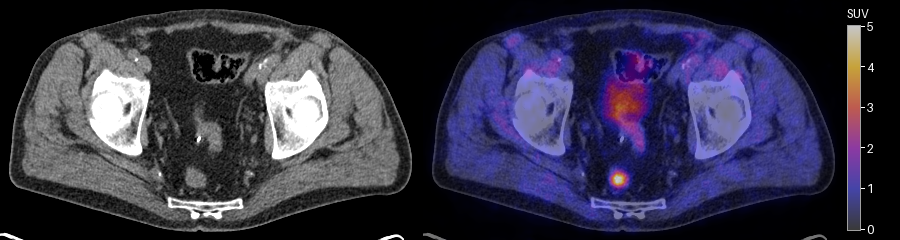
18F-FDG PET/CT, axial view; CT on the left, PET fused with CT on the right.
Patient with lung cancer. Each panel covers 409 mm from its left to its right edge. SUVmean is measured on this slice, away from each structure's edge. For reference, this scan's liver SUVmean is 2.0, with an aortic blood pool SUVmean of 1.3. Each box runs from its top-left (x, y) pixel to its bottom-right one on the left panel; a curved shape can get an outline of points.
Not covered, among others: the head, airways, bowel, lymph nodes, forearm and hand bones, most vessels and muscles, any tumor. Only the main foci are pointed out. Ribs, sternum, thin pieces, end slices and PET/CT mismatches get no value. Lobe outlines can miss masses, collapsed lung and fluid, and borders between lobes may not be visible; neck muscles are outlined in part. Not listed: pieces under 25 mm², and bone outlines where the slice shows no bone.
The slice passes through the pelvis.
Outlined structures:
- Left external iliac artery: (258, 53) to (280, 67)
- Right external iliac artery: (127, 50) to (139, 60)
- Left external iliac or femoral vein: (257, 67) to (269, 83)
- Right external iliac or femoral vein: (137, 56) to (151, 70)
- Left gluteus maximus: outline (384, 141) (391, 145) (394, 153) (394, 171) (386, 180) (323, 184) (284, 198) (265, 211) (252, 212) (247, 207) (261, 185) (291, 168) (360, 153); mean SUV 0.8
- Right gluteus maximus: outline (32, 135) (57, 147) (99, 159) (133, 176) (165, 204) (166, 211) (160, 214) (149, 211) (91, 187) (33, 174) (24, 161); mean SUV 0.8
- Left gluteus medius: (338, 68) to (380, 152); mean SUV 0.8
- Right gluteus medius: (32, 62) to (63, 141); mean SUV 0.8
- Left gluteus minimus: (323, 65) to (348, 143); mean SUV 1.0
- Right gluteus minimus: outline (73, 70) (77, 71) (76, 92) (83, 120) (97, 141) (87, 140) (67, 121) (63, 98); mean SUV 1.2
- Left iliopsoas muscle: (274, 42) to (323, 77); mean SUV 1.2
- Right iliopsoas muscle: (90, 41) to (137, 75); mean SUV 1.0
- Left iliac bone and acetabulum: (264, 70) to (326, 158); mean SUV 0.6
- Right iliac bone and acetabulum: (90, 70) to (149, 155); mean SUV 0.6
- Sacrum: (167, 198) to (242, 218); mean SUV 0.5
- Left femur: (295, 100) to (319, 125)
- Right femur: (89, 93) to (122, 123); mean SUV 0.7
There is also increased uptake at (191, 175) to (199, 183) (peak above the display maximum of SUV 5), outside the named organs.